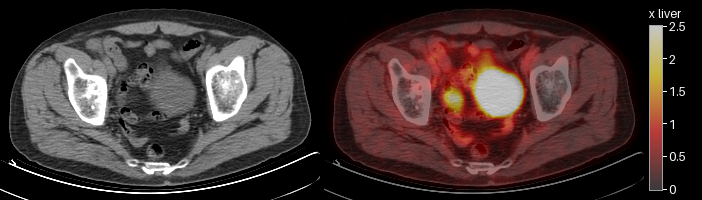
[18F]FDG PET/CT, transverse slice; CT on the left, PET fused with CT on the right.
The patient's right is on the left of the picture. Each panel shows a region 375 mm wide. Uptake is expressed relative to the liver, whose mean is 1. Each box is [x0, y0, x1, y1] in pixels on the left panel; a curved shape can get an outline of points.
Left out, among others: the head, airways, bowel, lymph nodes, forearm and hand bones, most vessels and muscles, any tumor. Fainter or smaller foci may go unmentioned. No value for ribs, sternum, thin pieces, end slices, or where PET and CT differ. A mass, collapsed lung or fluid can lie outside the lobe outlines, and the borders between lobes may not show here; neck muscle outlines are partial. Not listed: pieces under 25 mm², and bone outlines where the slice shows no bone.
The slice passes through the pelvis.
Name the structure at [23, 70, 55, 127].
Right gluteus medius, mean uptake 0.3 times the liver's.
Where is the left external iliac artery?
At [202, 50, 211, 58].
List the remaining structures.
Right external iliac artery: [103, 57, 109, 63]
Left iliopsoas: [209, 38, 256, 64]; mean uptake 0.3 times the liver's
Left gluteus minimus: [237, 57, 268, 118]; mean uptake 0.3 times the liver's
Right gluteus minimus: [44, 63, 77, 119]; mean uptake 0.4 times the liver's
Left gluteus maximus: outline 283,116 288,119 289,129 282,139 246,151 205,171 190,170 193,162 219,143; mean uptake 0.3 times the liver's
Left external iliac vein: [197, 57, 205, 73]
Right iliopsoas: [56, 47, 105, 76]; mean uptake 0.4 times the liver's
Left ilium and acetabulum: [207, 57, 246, 120]; mean uptake 0.2 times the liver's
Left gluteus medius: [244, 60, 290, 122]; mean uptake 0.3 times the liver's
Right ilium: [64, 59, 106, 125]; mean uptake 0.3 times the liver's
Urinary bladder: [161, 77, 193, 105]; peak above 2.5 times the liver's mean, the top of the scale
Right gluteus maximus: outline 30,122 103,147 121,160 128,171 119,172 48,153 32,140; mean uptake 0.3 times the liver's
Sacrum: [142, 160, 187, 173] and [127, 159, 138, 165]
Right external iliac vein: [107, 63, 115, 76]
Increased uptake in or close to the urinary bladder lies at [150, 69, 198, 115]; peak above 2.5 times the liver's mean, the top of the scale.
There is increased uptake at [123, 94, 136, 103] (peak uptake 2.4 times the liver's mean).